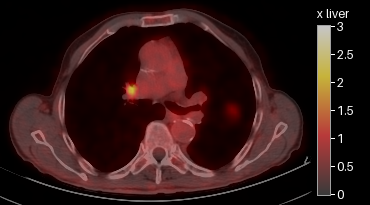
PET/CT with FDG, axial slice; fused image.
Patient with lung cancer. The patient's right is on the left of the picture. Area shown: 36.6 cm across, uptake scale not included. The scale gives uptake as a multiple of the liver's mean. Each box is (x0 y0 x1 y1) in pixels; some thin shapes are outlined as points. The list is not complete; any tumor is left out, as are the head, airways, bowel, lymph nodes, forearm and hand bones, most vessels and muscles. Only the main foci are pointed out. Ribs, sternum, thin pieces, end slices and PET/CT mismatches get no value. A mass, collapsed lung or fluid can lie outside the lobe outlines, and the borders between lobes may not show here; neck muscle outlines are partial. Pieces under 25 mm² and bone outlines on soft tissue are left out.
Chest.
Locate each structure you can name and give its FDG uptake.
Anatomy and uptake:
Lower lobe of the left lung: outline 195,137 198,149 217,161 219,165 217,167 210,168 197,162 191,156 189,148
Lower lobe of the right lung: (74 104 164 171); about 0.2 x liver
Upper lobe of the left lung: (168 24 254 165); about 0.2 x liver
Upper lobe of the right lung: (65 27 168 142); about 0.2 x liver
Aorta: (141 43 171 71) and (170 119 195 142); about 0.7 x liver
Pulmonary artery: (137 63 185 95) and (193 113 200 121); about 0.8 x liver
Left paraspinal muscles: (163 168 188 182)
Right paraspinal muscles: (133 167 154 182)
Left scapula: outline 280,122 286,125 284,131 257,158 240,169 235,170 237,166 246,160 252,160 266,148 273,136 275,127
Right scapula: outline 38,130 42,133 45,140 51,146 55,155 64,164 73,170 79,173 84,173 87,178 86,180 84,180 77,173 66,168 56,158 47,145 39,143 34,139 32,133
Sternum: (141 14 174 26)
Vertebrae (parts of two levels): outline 152,123 161,124 167,129 172,140 171,153 185,167 184,173 169,164 158,165 166,154 160,146 154,147 151,152 156,163 149,163 137,173 132,173 146,154 146,134 and (156 166 160 183)
Right ribs: (79 31 110 63) and (59 96 64 122) and (63 136 74 152) and outline 142,144 144,153 131,170 121,177 111,178 109,176 111,173 127,165 136,156 and (80 160 94 174)
Left ribs: (206 27 223 42) and (253 80 260 99) and (253 113 261 131) and (232 144 250 166) and outline 177,145 186,159 212,174 209,176 194,174 187,168 184,161 172,152
A focus of increased uptake lies in the chest, right of the midline, next to the upper lobe of the right lung, at (127 84 136 95); up to 2.1 x liver.